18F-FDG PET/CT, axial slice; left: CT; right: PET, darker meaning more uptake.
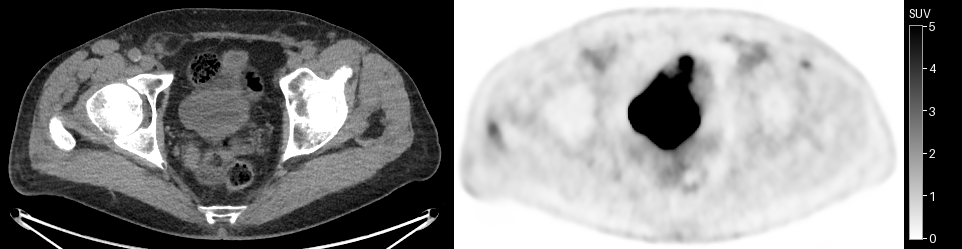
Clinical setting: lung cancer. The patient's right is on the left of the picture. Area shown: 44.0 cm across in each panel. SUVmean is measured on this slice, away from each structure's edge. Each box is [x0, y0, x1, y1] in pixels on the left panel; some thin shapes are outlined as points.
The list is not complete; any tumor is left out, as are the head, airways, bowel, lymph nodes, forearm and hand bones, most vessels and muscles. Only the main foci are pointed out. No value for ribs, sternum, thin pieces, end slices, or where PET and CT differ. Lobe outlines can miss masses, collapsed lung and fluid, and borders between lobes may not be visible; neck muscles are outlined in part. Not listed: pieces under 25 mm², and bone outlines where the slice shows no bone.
Pelvis.
Urinary bladder [179, 87, 248, 130] and [224, 53, 244, 72]: peak above SUV 5, the top of the scale. Left external iliac or femoral artery: [302, 46, 315, 59]. Right external iliac or femoral artery: [128, 49, 140, 61]. Left external iliac or femoral vein: [287, 54, 301, 69]. Right external iliac or femoral vein: [140, 55, 153, 69]. The left gluteus maximus is at outline 406,136 405,148 374,173 280,216 260,221 248,216 266,192 293,170 328,156 386,145, SUVmean 0.7. Right gluteus maximus, outline 41,146 58,153 95,153 122,159 178,191 192,206 193,217 184,219 120,190 45,171 35,159, SUVmean 0.7. Left gluteus medius, [360, 72, 406, 146], SUVmean 0.8. The right gluteus medius is at [39, 92, 56, 127], SUVmean 0.8. Left gluteus minimus [345, 68, 376, 137]: SUVmean 0.9. Right gluteus minimus at [59, 114, 64, 121]. Left iliopsoas [308, 46, 353, 75]: SUVmean 0.8. Right iliopsoas, [100, 51, 130, 74], SUVmean 0.7. Left ilium and acetabulum [279, 68, 350, 160]: SUVmean 0.8. Right hip bone around the acetabulum [114, 74, 172, 167]: SUVmean 1.0. Sacrum: [200, 206, 245, 223]. The left femur is at [309, 95, 333, 118]. The right femur is at [86, 83, 142, 137] and [49, 117, 73, 149], SUVmean 0.4.
Increased uptake in or close to the urinary bladder lies at [174, 56, 246, 149]; peak above SUV 5, the top of the scale.